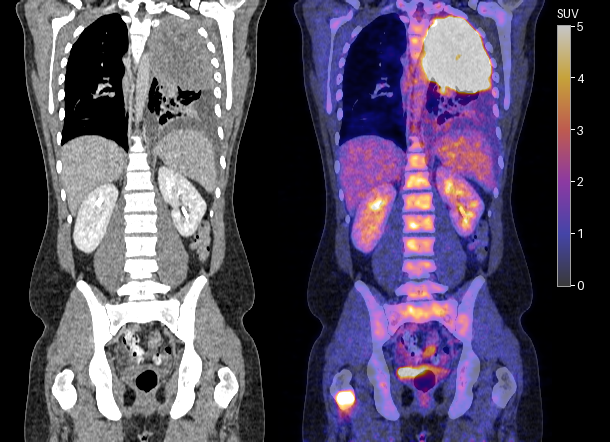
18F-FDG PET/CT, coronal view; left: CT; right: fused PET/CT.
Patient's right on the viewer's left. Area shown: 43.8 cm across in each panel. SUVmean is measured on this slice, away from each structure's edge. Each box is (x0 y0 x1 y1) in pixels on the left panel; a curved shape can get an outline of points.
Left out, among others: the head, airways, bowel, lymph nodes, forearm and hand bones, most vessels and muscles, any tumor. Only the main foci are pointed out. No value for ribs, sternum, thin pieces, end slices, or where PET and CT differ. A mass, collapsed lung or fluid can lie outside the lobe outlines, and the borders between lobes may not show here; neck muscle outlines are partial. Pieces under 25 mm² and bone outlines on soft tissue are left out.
The plane lies in the back part of the trunk.
| Structure | Location | Uptake |
|---|---|---|
| right adrenal | (119 172 122 181) | - |
| left kidney | (158 167 205 237) | mean SUV 2.7 |
| right kidney | (73 184 117 252) | mean SUV 2.8 |
| liver | (62 137 122 214) | mean SUV 2.0 |
| lower lobe of the left lung | (148 79 161 115) and (176 86 199 104) and (159 110 180 124) and (170 99 174 106) and (163 97 164 102) | - |
| lower lobe of the right lung | (62 64 127 149) | mean SUV 0.6 |
| upper lobe of the right lung | (65 15 127 85) | mean SUV 0.5 |
| spleen | (156 131 216 192) | mean SUV 2.4 |
| aorta | (135 54 149 121) | mean SUV 2.2 |
| left gluteus maximus | (228 331 240 362) and (219 431 223 437) | - |
| left gluteus medius | (196 287 235 366) | mean SUV 0.8 |
| right gluteus medius | (51 287 89 374) | mean SUV 0.8 |
| left psoas muscle | (156 193 185 278) | mean SUV 0.8 |
| left iliopsoas muscle | (181 285 188 293) | - |
| right psoas muscle | (95 195 123 286) | mean SUV 0.8 |
| right iliopsoas muscle | (93 288 102 299) | - |
| left iliac bone, acetabulum and ischium | (170 275 205 419) | mean SUV 1.5 |
| right iliac bone, acetabulum and ischium | outline 79,281 84,281 91,288 97,301 103,305 108,318 110,336 102,349 110,373 111,396 120,414 118,419 109,419 98,409 95,396 96,388 90,375 91,361 95,357 93,317 85,296 76,286 | mean SUV 1.5 |
| sacrum | (106 298 178 334) | mean SUV 2.7 |
| left clavicle | (190 0 199 8) | - |
| right clavicle | (67 0 80 8) | - |
| left femur | (214 367 237 407) | mean SUV 0.6 |
| right femur | (52 369 75 409) | mean SUV 0.6 outside the focus |
| left humerus | (218 0 244 10) | mean SUV 0.3 |
| left scapula | outline 214,0 217,0 227,11 233,11 231,30 231,100 228,109 226,108 225,62 219,26 212,16 204,16 199,10 201,2 213,2 | mean SUV 1.1 |
| right scapula | outline 71,11 73,11 72,18 56,32 50,79 53,109 49,111 49,71 53,40 52,17 54,15 59,17 68,15 | mean SUV 1.5 |
| vertebrae (parts of 13 levels) | (134 0 152 5) and (118 0 138 14) and (145 2 166 12) and (129 13 149 35) and (131 36 146 50) and (132 49 141 61) and (130 137 142 151) and (128 154 148 169) and (126 172 152 188) and (124 193 155 211) and (124 215 155 231) and (126 238 155 256) and (124 258 157 276) and (117 281 169 299) | mean SUV 3.2 |
| right ribs | (122 15 130 23) and (74 26 82 36) and (65 43 71 51) and (62 58 66 66) and (59 75 63 83) and (59 90 63 100) and (60 109 63 119) and (57 133 61 143) and (57 161 61 171) and (62 189 64 199) and (67 215 70 222) | - |
| left ribs | (168 6 188 18) and (151 19 158 25) and (198 28 205 36) and (207 43 214 51) and (211 58 216 66) and (214 73 219 81) and (214 88 219 96) and (215 105 219 117) and (217 127 221 138) and (220 155 224 168) and (215 187 218 196) and (210 210 212 214) | - |
Increased uptake in or close to the left kidney lies at (168 182 173 190), (185 217 189 224) and (186 212 193 214); brightest of these: SUV up to 4.7 here. Increased uptake in or close to the right kidney lies at (92 200 105 211); peak above the display maximum of SUV 5.
An area of increased uptake lies in the chest, left of the midline, next to the lower lobe of the left lung and the aorta, covering (143 15 213 95); peak above the display maximum of SUV 5. A focus of increased uptake lies in the right femur, at (58 391 75 407); peak above the display maximum of SUV 5. Focal uptake in the chest, near the midline, at (132 66 133 72): SUV up to 2.9 here. A focus of increased uptake lies in the chest, near the midline, at (129 82 130 85); SUV up to 2.9 here.
Further areas of uptake in the abdomen or pelvis: (120 367 149 375); peak above the display maximum of SUV 5.